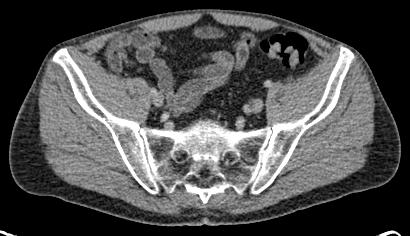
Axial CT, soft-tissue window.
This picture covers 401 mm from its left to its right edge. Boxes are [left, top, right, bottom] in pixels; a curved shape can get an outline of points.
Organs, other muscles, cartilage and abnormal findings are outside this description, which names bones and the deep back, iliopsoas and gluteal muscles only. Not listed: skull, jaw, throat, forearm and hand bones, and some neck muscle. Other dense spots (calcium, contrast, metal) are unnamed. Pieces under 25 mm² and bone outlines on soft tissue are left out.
The slice passes through the pelvis.
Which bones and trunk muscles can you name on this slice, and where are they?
The left ilium is at outline 340,48 349,49 353,58 332,110 302,132 286,164 272,182 261,192 251,192 262,164 263,151 270,142 271,129 277,123 299,119 319,101 336,68. Right ilium: outline 63,48 82,72 93,95 114,114 135,122 141,129 139,136 149,160 155,193 146,190 134,178 111,131 76,98 65,69 53,59. Sacrum: [140, 122, 269, 202]. Left deep back muscles: [214, 193, 239, 208]. Right deep back muscles: [168, 189, 198, 207]. The left gluteus maximus is at outline 353,151 361,152 362,162 352,172 303,188 273,204 257,204 263,194 288,174. Right gluteus maximus at outline 48,148 112,169 158,200 159,207 142,207 65,178 49,162 46,156. Left gluteus medius at outline 360,80 364,80 369,88 372,105 366,139 290,165 297,149 348,110. Right gluteus medius: [40, 83, 119, 164]. Left gluteus minimus at outline 351,65 358,71 358,79 346,108 329,124 308,133 311,126 333,110. Right gluteus minimus: outline 56,69 62,72 79,104 104,128 105,135 86,124 63,101 54,81. Left iliopsoas: [266, 54, 336, 122]. Right iliopsoas: [79, 57, 149, 119].